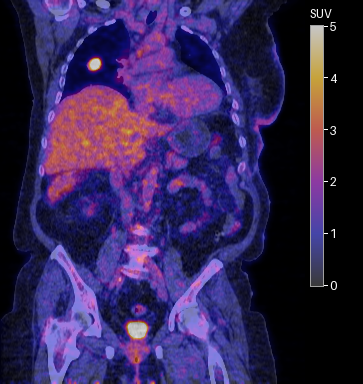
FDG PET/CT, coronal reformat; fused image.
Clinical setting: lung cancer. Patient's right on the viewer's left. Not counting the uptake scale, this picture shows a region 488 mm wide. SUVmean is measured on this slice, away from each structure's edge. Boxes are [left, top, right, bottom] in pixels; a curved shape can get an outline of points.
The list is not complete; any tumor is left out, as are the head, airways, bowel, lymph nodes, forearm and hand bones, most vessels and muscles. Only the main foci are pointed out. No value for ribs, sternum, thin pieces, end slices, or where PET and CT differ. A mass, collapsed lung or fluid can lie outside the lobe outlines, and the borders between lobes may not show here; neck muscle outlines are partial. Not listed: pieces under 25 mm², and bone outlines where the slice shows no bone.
The plane lies in the middle of the trunk.
[{"structure": "urinary bladder", "location": "[127, 324, 148, 334]", "uptake": "peak over SUV 5, where the scale ends"}, {"structure": "right kidney", "location": "[82, 208, 90, 214]"}, {"structure": "liver", "location": "[44, 86, 175, 173]", "uptake": "SUVmean about 2.7"}, {"structure": "right lower lobe", "location": "[62, 75, 108, 96] and [115, 88, 128, 96]", "uptake": "SUVmean about 0.7, well below the liver"}, {"structure": "right middle lobe", "location": "[66, 69, 123, 87]"}, {"structure": "left upper lobe", "location": "outline 178,30 187,32 190,36 196,36 205,43 219,69 219,78 222,81 225,93 216,81 183,61 181,45 176,38", "uptake": "SUVmean about 0.7, well below the liver"}, {"structure": "right upper lobe", "location": "[68, 21, 128, 72]", "uptake": "SUVmean about 0.7, well below the liver"}, {"structure": "pancreas", "location": "[168, 154, 187, 169]", "uptake": "SUVmean about 1.8, below the liver"}, {"structure": "stomach", "location": "[167, 118, 209, 156]", "uptake": "SUVmean about 0.9, well below the liver"}, {"structure": "left thyroid lobe", "location": "[156, 4, 166, 21]", "uptake": "SUVmean about 1.7, below the liver"}, {"structure": "right thyroid lobe", "location": "[138, 9, 147, 20]"}, {"structure": "myocardium", "location": "outline 188,73 205,75 216,84 220,94 220,102 216,110 210,111 205,115 194,115 193,117 179,117 164,111 164,105 174,111 194,112 203,111 214,104 216,100 215,92 206,81 198,78 173,81 179,75 187,75", "uptake": "SUVmean about 1.4, below the liver"}, {"structure": "left atrium", "location": "[134, 75, 169, 100]", "uptake": "SUVmean about 2.1, below the liver"}, {"structure": "right atrium", "location": "[135, 99, 151, 108]", "uptake": "SUVmean about 1.9, below the liver"}, {"structure": "left ventricle", "location": "[165, 79, 215, 111]", "uptake": "SUVmean about 2.0, below the liver"}, {"structure": "aorta", "location": "[142, 169, 156, 211] and [145, 34, 163, 50]", "uptake": "SUVmean about 1.9, below the liver"}, {"structure": "left iliac vein", "location": "outline 145,257 151,258 160,272 167,294 166,301 162,301 159,297 159,290 153,280 150,268 145,263", "uptake": "SUVmean about 1.6, below the liver"}, {"structure": "right iliac vein", "location": "[109, 268, 119, 289]"}, {"structure": "inferior vena cava", "location": "[121, 191, 132, 224] and [135, 105, 148, 119]", "uptake": "SUVmean about 1.7, below the liver"}, {"structure": "portal and splenic vein", "location": "[164, 159, 170, 168]"}, {"structure": "pulmonary artery", "location": "[131, 49, 170, 72]", "uptake": "SUVmean about 1.9, below the liver"}, {"structure": "left gluteus medius", "location": "[213, 275, 231, 306]", "uptake": "SUVmean about 0.9"}, {"structure": "right gluteus medius", "location": "[35, 262, 62, 323]", "uptake": "SUVmean about 1.0"}, {"structure": "left gluteus minimus", "location": "[200, 275, 216, 312]", "uptake": "SUVmean about 0.8"}, {"structure": "right gluteus minimus", "location": "[57, 273, 74, 316]", "uptake": "SUVmean about 0.9"}, {"structure": "left iliopsoas", "location": "[163, 249, 207, 299]", "uptake": "SUVmean about 1.0"}, {"structure": "right iliopsoas", "location": "[74, 230, 122, 291]", "uptake": "SUVmean about 1.1"}, {"structure": "left ilium and acetabulum", "location": "outline 212,258 217,258 222,267 206,278 205,282 197,290 194,296 195,308 185,308 179,316 173,318 173,327 172,331 170,331 168,324 174,303 206,271", "uptake": "SUVmean about 1.5"}, {"structure": "left inferior pubic (ischiopubic) ramus", "location": "[154, 345, 161, 359]"}, {"structure": "right ilium and acetabulum", "location": "outline 57,245 61,245 76,274 81,277 81,280 92,290 95,296 100,326 99,336 86,334 85,332 90,325 89,318 72,310 75,301 72,281 63,266 58,263 55,257 51,257 51,253", "uptake": "SUVmean about 1.5"}, {"structure": "right inferior pubic (ischiopubic) ramus and ischium", "location": "[106, 347, 114, 359]"}, {"structure": "sacrum", "location": "[127, 272, 138, 278]"}, {"structure": "left clavicle", "location": "[180, 7, 189, 16]"}, {"structure": "right clavicle", "location": "[96, 0, 108, 8]"}, {"structure": "left femur", "location": "outline 190,307 197,307 205,318 208,324 206,333 208,344 214,347 219,354 228,383 210,383 207,343 187,329 180,331 178,315 184,309 189,309", "uptake": "SUVmean about 1.1"}, {"structure": "right femur", "location": "[43, 311, 90, 383]", "uptake": "SUVmean about 1.2"}, {"structure": "right humerus", "location": "[45, 0, 71, 16]", "uptake": "SUVmean about 1.1"}, {"structure": "right scapula", "location": "[55, 13, 67, 21] and [77, 0, 84, 6]"}, {"structure": "vertebrae (parts of two levels)", "location": "[131, 245, 148, 248] and [124, 249, 150, 269]"}, {"structure": "right ribs", "location": "[105, 21, 114, 25] and [88, 28, 95, 33] and [76, 39, 83, 46] and [68, 54, 73, 61] and [61, 66, 67, 72] and [59, 77, 64, 87] and [56, 92, 61, 104] and [48, 111, 53, 121] and [41, 137, 45, 147] and [39, 165, 43, 175]"}, {"structure": "left ribs", "location": "[181, 26, 191, 33] and [200, 36, 206, 42] and [212, 51, 217, 57] and [220, 67, 224, 76] and [225, 84, 229, 93] and [232, 99, 236, 108] and [232, 114, 238, 125] and [239, 137, 244, 145] and [237, 163, 244, 171]"}]
A focus of increased uptake lies in the right lung field, in or next to the right upper lobe, at [89, 58, 100, 70]; peak over SUV 5, where the scale ends.